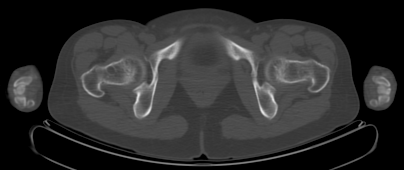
CT, axial slice, bone window.
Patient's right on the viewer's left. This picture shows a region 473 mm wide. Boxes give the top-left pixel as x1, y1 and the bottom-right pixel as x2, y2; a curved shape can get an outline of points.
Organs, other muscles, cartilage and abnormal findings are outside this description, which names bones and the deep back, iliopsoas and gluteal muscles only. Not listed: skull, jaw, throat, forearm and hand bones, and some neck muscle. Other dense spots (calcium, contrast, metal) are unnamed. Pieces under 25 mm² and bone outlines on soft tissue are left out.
Pelvic level.
Labeled structures:
Left acetabulum, superior pubic ramus and ischium: outline 223,38 252,51 256,56 258,82 269,83 275,90 273,97 277,110 271,119 260,111 250,64 244,59 233,59
Right acetabulum, superior pubic ramus and ischium: outline 178,40 181,42 175,57 165,58 158,65 149,113 143,118 137,118 133,111 134,89 151,82 152,70 148,58
Left femur: x1=264 y1=55 x2=329 y2=92
Right femur: x1=81 y1=55 x2=146 y2=97
Left gluteus maximus: x1=223 y1=95 x2=328 y2=139
Right gluteus maximus: x1=81 y1=98 x2=185 y2=138
Left iliopsoas: x1=270 y1=33 x2=294 y2=53
Right iliopsoas: x1=117 y1=33 x2=138 y2=49